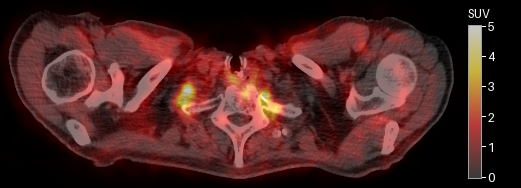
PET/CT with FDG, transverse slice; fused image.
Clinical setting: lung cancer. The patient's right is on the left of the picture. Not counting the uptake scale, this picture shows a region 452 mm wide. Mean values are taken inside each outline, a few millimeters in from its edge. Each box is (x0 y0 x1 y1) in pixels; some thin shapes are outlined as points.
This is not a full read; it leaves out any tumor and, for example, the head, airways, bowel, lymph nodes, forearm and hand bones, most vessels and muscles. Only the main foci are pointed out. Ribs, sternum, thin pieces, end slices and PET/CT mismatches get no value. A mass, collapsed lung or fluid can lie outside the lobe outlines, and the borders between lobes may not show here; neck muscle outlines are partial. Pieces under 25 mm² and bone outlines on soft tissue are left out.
The slice passes through the thoracic inlet.
Structures:
- Left deep back muscles: (247 133 276 159); SUVmean about 1.0
- Right deep back muscles: (197 128 230 155); SUVmean about 0.8
- Left clavicle: (294 55 324 80); SUVmean about 1.1
- Right clavicle: outline 167,60 170,62 168,69 137,108 122,110 146,74; SUVmean about 1.1
- Left humerus: (375 53 417 99); SUVmean about 0.7
- Right humerus: (42 49 94 103); SUVmean about 0.5
- Left scapula: (346 86 404 117) and (382 121 399 153); SUVmean about 0.7
- Right scapula: (84 64 124 109) and (65 119 89 144); SUVmean about 0.8
- Vertebrae (parts of three levels): (227 86 235 92) and (248 86 256 93) and outline 240,93 255,94 259,109 269,119 264,127 254,130 242,143 241,167 234,164 236,151 230,134 208,118 219,109 227,94 233,97 and (273 128 279 136); SUVmean about 1.2
- Right rib: (182 94 222 113)
- Left rib: (259 97 299 117)
Focal uptake in the lower neck, right of the midline, next to a right rib, at (177 84 193 106): peak over SUV 5, where the scale ends. There is a focus of increased uptake in the lower neck, left of the midline, next to a left rib and the spine (peak SUV 4.7 in this picture), at (259 90 269 100). A focus of increased uptake lies in the lower neck, left of the midline, next to a left rib and the spine, at (262 107 274 115); peak SUV 3.4 in this picture. At the edge of a vertebra, degenerative change or muscle can take up FDG; infection, inflammation or a tumor can look the same.